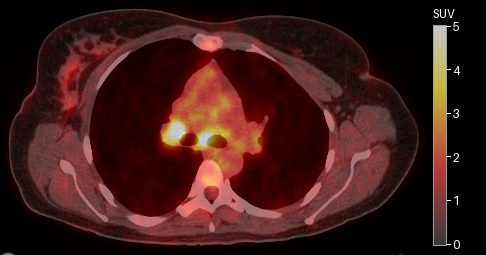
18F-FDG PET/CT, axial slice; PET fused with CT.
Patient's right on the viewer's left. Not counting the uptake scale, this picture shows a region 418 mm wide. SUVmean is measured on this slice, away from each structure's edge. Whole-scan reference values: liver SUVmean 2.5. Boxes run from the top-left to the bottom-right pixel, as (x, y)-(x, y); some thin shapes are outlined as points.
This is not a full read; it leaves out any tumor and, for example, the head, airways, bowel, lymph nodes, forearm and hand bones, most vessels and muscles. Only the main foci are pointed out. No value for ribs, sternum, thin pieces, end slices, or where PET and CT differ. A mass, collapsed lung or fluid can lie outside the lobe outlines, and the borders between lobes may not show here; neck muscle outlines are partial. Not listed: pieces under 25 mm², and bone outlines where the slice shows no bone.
Chest.
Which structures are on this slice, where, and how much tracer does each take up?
| Structure | Location | Uptake |
|---|---|---|
| left lower lobe | (231, 167)-(301, 209) | SUVmean about 0.8, well below the liver |
| right lower lobe | (103, 148)-(201, 215) | SUVmean about 0.7, well below the liver |
| left upper lobe | (214, 50)-(327, 196) | SUVmean about 0.7, well below the liver |
| right upper lobe | (91, 39)-(210, 178) | SUVmean about 0.5, well below the liver |
| aorta | (185, 74)-(218, 109) and (219, 150)-(244, 175) | SUVmean about 2.0, below the liver |
| pulmonary artery | outline (229, 88) (238, 94) (242, 124) (253, 139) (253, 147) (243, 149) (237, 146) (222, 126) (207, 132) (189, 130) (172, 135) (172, 125) (207, 113) | SUVmean about 2.1 away from the focus, below the liver |
| left deep back muscles | (215, 207)-(247, 226) | SUVmean about 1.1 |
| right deep back muscles | (177, 210)-(207, 229) | SUVmean about 1.1 |
| left scapula | outline (367, 150) (369, 154) (354, 164) (351, 178) (345, 188) (315, 216) (312, 222) (306, 222) (307, 218) (343, 187) (350, 174) (353, 156) | - |
| right scapula | outline (62, 160) (72, 166) (80, 191) (99, 213) (106, 216) (106, 223) (82, 198) (72, 175) (62, 169) (60, 165) | - |
| sternum | (194, 34)-(222, 51) | - |
| vertebrae (parts of two levels) | (211, 162)-(221, 175) and outline (205, 162) (210, 162) (221, 176) (222, 192) (242, 210) (220, 203) (211, 210) (195, 207) (187, 215) (180, 213) (197, 196) (195, 176) | SUVmean about 1.6 |
| right ribs | (97, 53)-(127, 90) and (85, 137)-(91, 162) and (100, 185)-(116, 206) and (176, 185)-(195, 212) and (129, 216)-(165, 226) | - |
| left ribs | (249, 45)-(274, 61) and (325, 111)-(333, 130) and (326, 151)-(333, 172) and outline (227, 182) (233, 192) (250, 205) (278, 215) (266, 216) (248, 212) (226, 192) and (302, 183)-(319, 206) | - |
Focal uptake at the edge of the pulmonary artery, at (164, 121)-(184, 143): peak over SUV 5, where the scale ends. There is a focus of increased uptake in the chest, near the midline, next to the pulmonary artery (peak over SUV 5, where the scale ends), at (197, 131)-(214, 148).